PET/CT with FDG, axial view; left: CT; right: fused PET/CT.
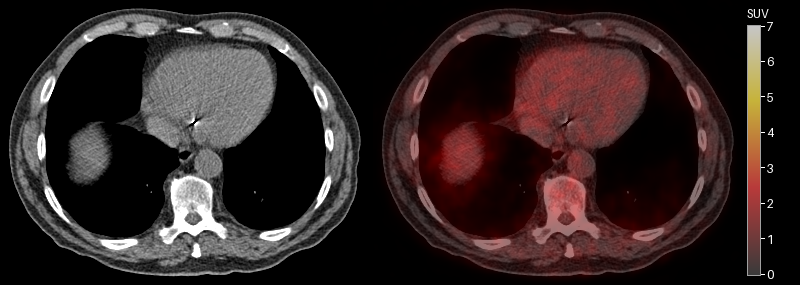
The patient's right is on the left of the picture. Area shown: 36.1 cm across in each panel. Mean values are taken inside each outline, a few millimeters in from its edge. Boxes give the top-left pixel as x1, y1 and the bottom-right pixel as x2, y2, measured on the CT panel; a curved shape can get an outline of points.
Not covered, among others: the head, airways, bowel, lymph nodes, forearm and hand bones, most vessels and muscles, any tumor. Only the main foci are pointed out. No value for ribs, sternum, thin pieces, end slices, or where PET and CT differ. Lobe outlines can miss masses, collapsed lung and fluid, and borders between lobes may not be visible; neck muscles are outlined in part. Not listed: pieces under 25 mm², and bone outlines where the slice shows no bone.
Level of the lung bases and upper abdomen.
Structures:
- Liver: x1=79 y1=138 x2=100 y2=165
- Lower lobe of the left lung: x1=222 y1=87 x2=325 y2=228; mean SUV 0.2
- Lower lobe of the right lung: x1=47 y1=120 x2=177 y2=236; mean SUV 0.4
- Middle lobe of the right lung: x1=45 y1=35 x2=146 y2=136; mean SUV 0.2
- Upper lobe of the left lung: x1=270 y1=47 x2=306 y2=106
- Heart muscle: outline 246,52 257,52 271,64 275,78 274,96 251,133 235,142 219,145 207,139 196,125 192,107 219,70; mean SUV 1.0
- Right atrium: x1=141 y1=80 x2=186 y2=137; mean SUV 1.5
- Left ventricle: x1=201 y1=60 x2=266 y2=134; mean SUV 1.2
- Right ventricle: x1=156 y1=46 x2=245 y2=109; mean SUV 1.4
- Aorta: x1=195 y1=149 x2=223 y2=177; mean SUV 1.1
- IVC: x1=146 y1=123 x2=178 y2=146
- Left paraspinal muscles: x1=201 y1=235 x2=255 y2=257; mean SUV 0.8
- Right paraspinal muscles: x1=138 y1=237 x2=189 y2=259; mean SUV 0.9
- Vertebrae (parts of two levels): x1=159 y1=177 x2=226 y2=243 and x1=193 y1=243 x2=199 y2=257; mean SUV 1.7
- Right ribs: x1=41 y1=80 x2=54 y2=102 and x1=38 y1=135 x2=44 y2=160 and x1=45 y1=187 x2=69 y2=223 and x1=102 y1=238 x2=137 y2=248
- Left ribs: x1=279 y1=44 x2=288 y2=56 and x1=315 y1=86 x2=326 y2=109 and x1=326 y1=129 x2=332 y2=151 and x1=315 y1=178 x2=329 y2=208 and x1=259 y1=229 x2=289 y2=239